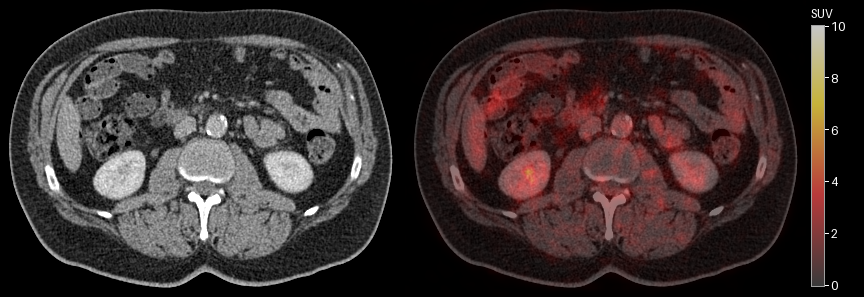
FDG PET/CT, axial view; left: CT; right: fused PET/CT.
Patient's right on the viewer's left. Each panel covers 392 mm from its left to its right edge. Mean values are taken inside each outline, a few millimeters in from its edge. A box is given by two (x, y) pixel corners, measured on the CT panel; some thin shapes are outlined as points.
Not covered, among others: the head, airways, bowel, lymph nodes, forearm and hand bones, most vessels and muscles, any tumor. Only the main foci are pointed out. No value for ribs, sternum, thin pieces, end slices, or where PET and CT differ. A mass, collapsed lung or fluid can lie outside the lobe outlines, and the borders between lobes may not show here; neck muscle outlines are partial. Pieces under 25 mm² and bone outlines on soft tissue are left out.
Abdomen.
Left kidney: (265, 151)-(313, 191). The right kidney is at (94, 151)-(145, 198), SUVmean 2.5. Liver, (57, 96)-(80, 170), SUVmean 1.8. Aorta, (206, 114)-(227, 136), SUVmean 1.9. Inferior vena cava, (174, 117)-(194, 136), SUVmean 1.7. Left deep back muscles (211, 205)-(285, 255): SUVmean 1.0. The right deep back muscles are at (121, 203)-(197, 255), SUVmean 0.8. Left psoas, (232, 152)-(259, 195), SUVmean 1.5. Right psoas, (149, 149)-(176, 193), SUVmean 1.0. Vertebra at outline (190, 193) (194, 193) (203, 202) (213, 196) (218, 196) (220, 199) (218, 203) (211, 205) (206, 214) (205, 238) (201, 238) (199, 210) (195, 202) (189, 200). The right ribs are at (46, 166)-(57, 188) and (97, 211)-(110, 216). Left ribs at (351, 156)-(361, 176) and (305, 206)-(318, 213).
On PET there is increased uptake at (119, 168)-(128, 182), in or next to the right kidney (peak SUV 5.5 in this picture).